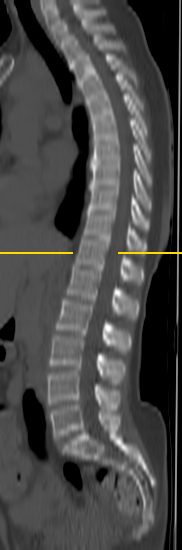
Sagittal CT along the spine; the yellow line, broken over the vertebra, marks the level of the next picture.
Level: T12.
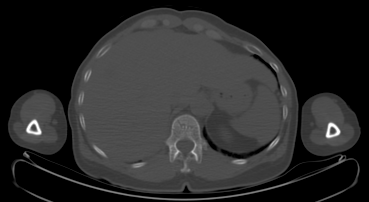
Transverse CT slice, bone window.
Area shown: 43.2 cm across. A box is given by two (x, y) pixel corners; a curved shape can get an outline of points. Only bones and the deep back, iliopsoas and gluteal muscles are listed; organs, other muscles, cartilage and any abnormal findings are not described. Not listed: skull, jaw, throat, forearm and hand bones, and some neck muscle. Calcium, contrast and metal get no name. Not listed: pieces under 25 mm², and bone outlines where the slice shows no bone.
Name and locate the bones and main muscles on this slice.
On this slice:
Part of T11: (182, 159)-(188, 171)
T12: (169, 115)-(202, 162)
Left rib 6: (246, 45)-(261, 55)
Left rib 7: (270, 63)-(278, 71)
Left rib 8: (281, 86)-(286, 96)
Left rib 9: (283, 106)-(287, 119)
Left rib 10: (269, 137)-(279, 148)
Left rib 11: (233, 160)-(243, 163)
Left rib 12: (203, 141)-(208, 150)
Right rib 6: (97, 45)-(109, 57)
Right rib 7: (84, 70)-(90, 81)
Right rib 8: (79, 92)-(83, 104)
Right rib 9: (79, 114)-(84, 129)
Right rib 10: (93, 145)-(105, 156)
Right rib 11: (131, 163)-(144, 167)
Right rib 12: (162, 143)-(168, 151)
Left humerus: (326, 122)-(339, 138)
Right humerus: (26, 119)-(41, 135)
Left paraspinal muscles: (192, 156)-(235, 178)
Right paraspinal muscles: (137, 157)-(179, 179)